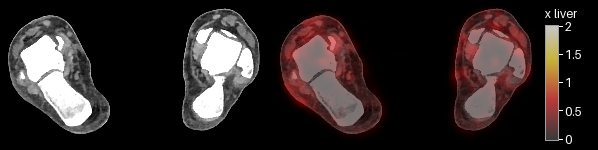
PET/CT with FDG, axial slice; left: CT; right: fused PET/CT.
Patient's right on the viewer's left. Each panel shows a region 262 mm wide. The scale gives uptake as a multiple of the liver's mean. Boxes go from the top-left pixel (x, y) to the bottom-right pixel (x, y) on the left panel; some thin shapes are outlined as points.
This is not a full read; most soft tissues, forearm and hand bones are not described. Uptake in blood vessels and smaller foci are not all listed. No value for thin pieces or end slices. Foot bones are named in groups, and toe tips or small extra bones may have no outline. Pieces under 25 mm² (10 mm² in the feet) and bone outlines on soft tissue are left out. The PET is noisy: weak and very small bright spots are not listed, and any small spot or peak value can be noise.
Ankle or foot level.
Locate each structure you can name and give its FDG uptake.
The left fibula is at (236, 49) to (252, 77), mean uptake 0.1 times the liver's. Right fibula at (20, 72) to (27, 78). The left tibia is at (197, 29) to (212, 46). Left tarsal bones (192, 30) to (242, 120): mean uptake 0.1 times the liver's. Right tarsal bones (21, 35) to (91, 126): mean uptake 0.1 times the liver's.